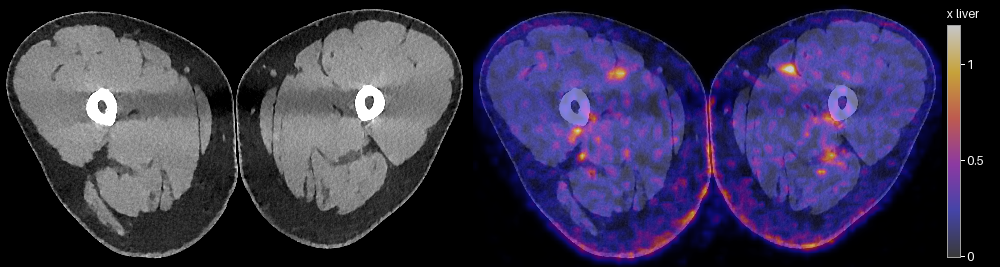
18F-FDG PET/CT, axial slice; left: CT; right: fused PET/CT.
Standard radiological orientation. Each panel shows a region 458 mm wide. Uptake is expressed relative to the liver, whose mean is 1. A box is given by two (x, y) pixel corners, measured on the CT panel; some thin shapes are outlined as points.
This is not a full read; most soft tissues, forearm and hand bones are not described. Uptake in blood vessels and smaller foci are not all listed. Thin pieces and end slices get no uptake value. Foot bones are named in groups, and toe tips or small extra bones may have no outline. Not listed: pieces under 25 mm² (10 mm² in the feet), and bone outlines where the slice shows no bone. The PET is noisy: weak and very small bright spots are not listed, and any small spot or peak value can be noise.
Thigh level.
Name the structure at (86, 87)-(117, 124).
Right femur, mean uptake 0.2 times the liver's.
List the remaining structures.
Left femur: (355, 84)-(384, 120); mean uptake 0.3 times the liver's
Focal uptake in the left thigh, at (308, 64)-(322, 73): peak over 1.2 x liver, where the scale ends. Blood vessels and other physiologic uptake can look like this, as can disease.